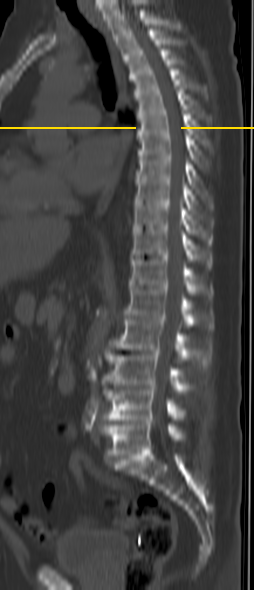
The yellow line on this side view shows where the following axial slice lies.
The slice is at T6.
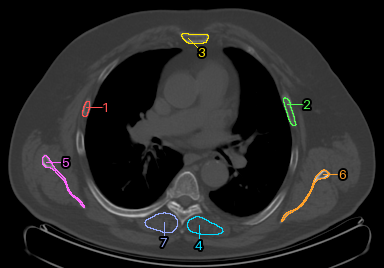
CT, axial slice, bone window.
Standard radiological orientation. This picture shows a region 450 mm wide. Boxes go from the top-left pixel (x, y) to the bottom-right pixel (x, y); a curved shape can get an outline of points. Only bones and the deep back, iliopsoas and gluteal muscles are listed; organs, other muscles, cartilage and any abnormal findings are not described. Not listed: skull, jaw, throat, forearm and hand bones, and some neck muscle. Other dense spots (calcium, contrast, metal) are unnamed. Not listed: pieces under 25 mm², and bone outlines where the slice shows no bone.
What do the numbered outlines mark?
1: right rib 5
2: left rib 4
3: sternum
4: left paraspinal muscles
5: right scapula
6: left scapula
7: right paraspinal muscles
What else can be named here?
T6: (172, 171) to (199, 199) and (167, 204) to (201, 223)
Part of T7: (170, 202) to (180, 207)
Left rib 3: (248, 48) to (261, 61)
Left rib 5: (290, 150) to (297, 171)
Left rib 6: outline (282, 193) (281, 201) (268, 216) (257, 223) (244, 224) (261, 213)
Right rib 4: (98, 61) to (116, 81)
Right rib 6: (76, 132) to (84, 155)
Right rib 7: outline (91, 182) (106, 200) (122, 209) (134, 210) (151, 206) (161, 201) (168, 191) (170, 197) (150, 214) (124, 216) (109, 211) (98, 201) (90, 189)